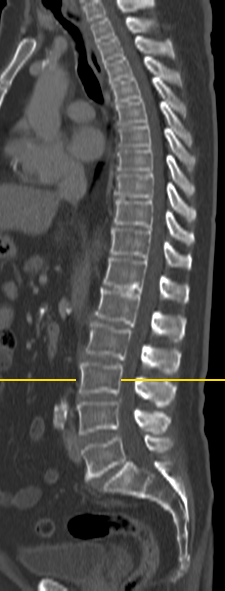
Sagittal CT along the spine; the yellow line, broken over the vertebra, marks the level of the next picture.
The slice is at L3.
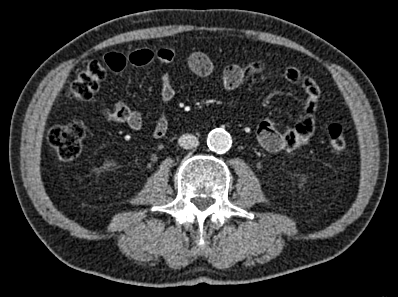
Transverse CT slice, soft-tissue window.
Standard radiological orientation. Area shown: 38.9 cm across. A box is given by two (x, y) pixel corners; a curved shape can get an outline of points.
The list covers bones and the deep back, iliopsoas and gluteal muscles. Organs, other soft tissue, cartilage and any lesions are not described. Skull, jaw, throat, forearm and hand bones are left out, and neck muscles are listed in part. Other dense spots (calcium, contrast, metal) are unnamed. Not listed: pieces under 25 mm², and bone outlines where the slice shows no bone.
Part of L2: (187, 213)-(192, 221). L3 at outline (195, 156) (211, 156) (225, 163) (229, 177) (226, 199) (236, 208) (252, 214) (252, 218) (232, 213) (221, 221) (212, 212) (203, 219) (201, 232) (198, 216) (191, 210) (182, 222) (171, 213) (152, 210) (153, 206) (168, 205) (176, 198) (179, 168). Left paraspinal muscles: (209, 220)-(279, 265). Right paraspinal muscles at (123, 216)-(195, 264). The left psoas muscle is at (233, 160)-(262, 205). Right psoas muscle at (141, 162)-(171, 202).